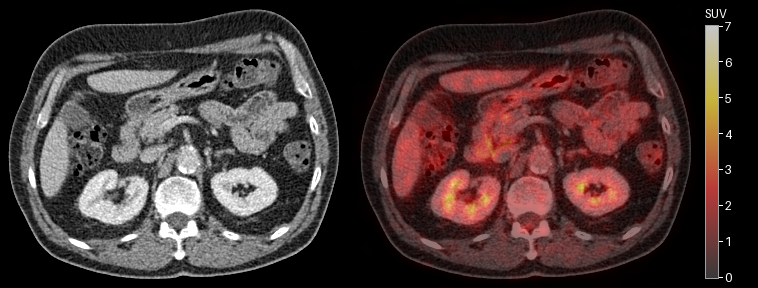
PET/CT with FDG, axial slice; CT on the left, PET fused with CT on the right.
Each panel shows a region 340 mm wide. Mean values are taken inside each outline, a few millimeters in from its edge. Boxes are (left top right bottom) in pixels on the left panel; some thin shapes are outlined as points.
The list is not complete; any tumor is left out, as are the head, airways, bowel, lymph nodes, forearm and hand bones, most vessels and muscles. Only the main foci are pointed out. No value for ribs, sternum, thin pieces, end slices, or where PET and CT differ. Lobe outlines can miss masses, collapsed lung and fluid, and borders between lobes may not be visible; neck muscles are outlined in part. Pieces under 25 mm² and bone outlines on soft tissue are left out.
The slice passes through the abdomen.
[{"structure": "left adrenal gland", "location": "(215 148 234 157)"}, {"structure": "gallbladder", "location": "(59 104 89 127)", "uptake": "SUVmean 1.4"}, {"structure": "left kidney", "location": "(210 167 277 215)", "uptake": "SUVmean 2.3"}, {"structure": "right kidney", "location": "(78 170 148 224)", "uptake": "SUVmean 2.7"}, {"structure": "liver", "location": "(39 116 68 197) and (87 70 177 92)", "uptake": "SUVmean 1.9"}, {"structure": "pancreas", "location": "(139 104 178 141)", "uptake": "SUVmean 1.9"}, {"structure": "stomach", "location": "(126 71 220 118)", "uptake": "SUVmean 1.8"}, {"structure": "aorta", "location": "(176 147 198 172)", "uptake": "SUVmean 1.5"}, {"structure": "inferior vena cava", "location": "(139 147 160 161)", "uptake": "SUVmean 1.3"}, {"structure": "portal and splenic vein", "location": "(163 116 195 130)"}, {"structure": "left deep back muscles", "location": "(187 231 259 264)", "uptake": "SUVmean 0.9"}, {"structure": "right deep back muscles", "location": "(103 235 172 266)", "uptake": "SUVmean 0.7"}, {"structure": "vertebrae (parts of two levels)", "location": "(155 176 198 217) and (187 219 198 237) and (159 222 168 237) and outline 167,228 174,230 178,238 183,228 189,228 192,231 192,235 178,238 180,239 180,249 183,251 182,258 175,257 175,253 178,250 178,241 172,237 164,237 164,231", "uptake": "SUVmean 1.6"}, {"structure": "right ribs", "location": "(38 114 46 126) and (29 167 34 186) and (121 234 135 240) and (69 239 88 247)"}, {"structure": "left ribs", "location": "(298 84 311 95) and (309 118 317 132) and (312 167 320 187) and (272 227 288 238) and (224 231 238 238)"}]
Increased uptake in or close to the left kidney lies at (226 183 231 190); peak SUV 4.9 in this picture. On PET there is increased uptake at (94 195 100 203), in or next to the right kidney (peak SUV 4.7 in this picture).